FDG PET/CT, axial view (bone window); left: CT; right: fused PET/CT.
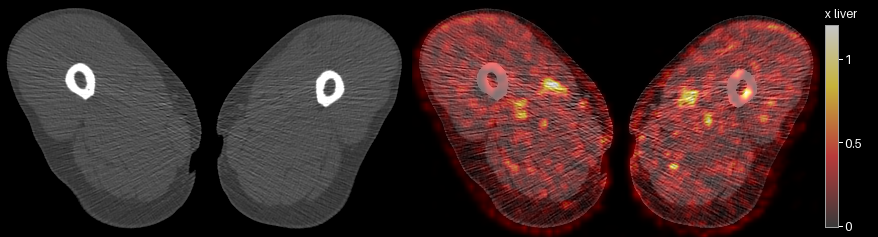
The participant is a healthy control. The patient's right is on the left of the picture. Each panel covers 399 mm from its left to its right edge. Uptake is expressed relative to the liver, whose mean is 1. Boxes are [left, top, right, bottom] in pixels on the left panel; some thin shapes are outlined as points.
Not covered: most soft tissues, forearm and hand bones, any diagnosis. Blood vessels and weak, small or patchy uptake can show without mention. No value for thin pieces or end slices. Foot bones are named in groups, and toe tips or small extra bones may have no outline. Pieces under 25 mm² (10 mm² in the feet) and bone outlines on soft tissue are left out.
Thigh level.
On this slice:
Left femur: [314, 69, 344, 107]; mean uptake 0.3 times the liver's
Right femur: [64, 62, 96, 100]; mean uptake 0.2 times the liver's
A focus of increased uptake lies in the right thigh, at [132, 79, 150, 89]; peak over 1.2 x liver, where the scale ends. A blood vessel, other physiologic uptake, inflammation or a lesion can look like this.